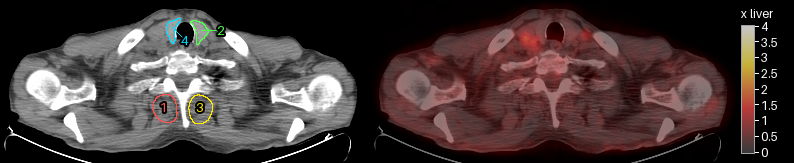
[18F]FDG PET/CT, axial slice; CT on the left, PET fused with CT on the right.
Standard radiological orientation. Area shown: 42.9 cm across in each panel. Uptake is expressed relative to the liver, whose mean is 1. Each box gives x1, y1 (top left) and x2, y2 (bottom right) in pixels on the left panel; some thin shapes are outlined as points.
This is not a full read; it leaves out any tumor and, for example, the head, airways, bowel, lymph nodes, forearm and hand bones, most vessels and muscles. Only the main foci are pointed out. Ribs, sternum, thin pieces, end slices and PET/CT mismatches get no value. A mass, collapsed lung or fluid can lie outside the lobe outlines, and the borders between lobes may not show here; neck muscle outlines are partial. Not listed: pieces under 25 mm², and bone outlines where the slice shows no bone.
Level of the thoracic inlet.
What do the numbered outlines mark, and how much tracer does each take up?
1: right deep back muscles, mean uptake 0.4 times the liver's
2: left thyroid lobe
3: left deep back muscles, mean uptake 0.5 times the liver's
4: right thyroid lobe
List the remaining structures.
Left clavicle: x1=225 y1=33 x2=248 y2=56
Right clavicle: x1=118 y1=30 x2=142 y2=56
Left humerus: x1=305 y1=74 x2=341 y2=112; mean uptake 0.2 times the liver's
Right humerus: x1=26 y1=69 x2=62 y2=106; mean uptake 0.3 times the liver's
Left scapula: x1=271 y1=84 x2=313 y2=110 and x1=287 y1=118 x2=304 y2=140; mean uptake 0.5 times the liver's
Right scapula: x1=49 y1=79 x2=95 y2=109 and x1=64 y1=110 x2=82 y2=141; mean uptake 0.6 times the liver's
Vertebrae (parts of three levels): x1=171 y1=50 x2=187 y2=55 and x1=166 y1=57 x2=196 y2=73 and x1=150 y1=79 x2=174 y2=93 and outline 195,79 210,87 211,91 209,93 193,92 187,98 184,115 188,124 184,127 179,97 180,93 188,90 and x1=172 y1=88 x2=179 y2=96; mean uptake 0.7 times the liver's
Right ribs: x1=131 y1=58 x2=166 y2=70 and x1=129 y1=76 x2=163 y2=92
Left ribs: x1=196 y1=55 x2=234 y2=68 and x1=201 y1=75 x2=241 y2=89
There is a focus of increased uptake in the lower neck, right of the midline, next to the right thyroid lobe (peak uptake 1.7 times the liver's mean), at x1=152 y1=34 x2=166 y2=44.